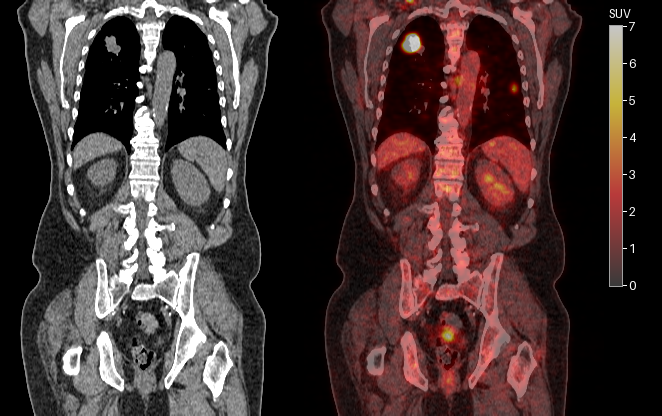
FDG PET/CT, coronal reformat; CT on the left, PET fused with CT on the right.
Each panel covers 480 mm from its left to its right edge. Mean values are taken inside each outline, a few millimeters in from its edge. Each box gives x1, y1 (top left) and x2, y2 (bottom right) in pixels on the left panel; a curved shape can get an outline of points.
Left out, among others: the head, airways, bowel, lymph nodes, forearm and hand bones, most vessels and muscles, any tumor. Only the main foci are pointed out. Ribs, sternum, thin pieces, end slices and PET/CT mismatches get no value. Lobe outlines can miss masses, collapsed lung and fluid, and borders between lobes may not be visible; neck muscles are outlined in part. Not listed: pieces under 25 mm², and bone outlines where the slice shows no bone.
The plane lies in the back part of the trunk.
On this slice:
- Left kidney: x1=171 y1=159 x2=210 y2=205; SUVmean about 2.4, similar to the liver
- Right kidney: x1=86 y1=159 x2=116 y2=185; SUVmean about 2.0, below the liver
- Liver: x1=73 y1=133 x2=121 y2=168; SUVmean about 2.5
- Left lower lobe: x1=166 y1=67 x2=224 y2=149; SUVmean about 0.7, well below the liver
- Right lower lobe: x1=72 y1=64 x2=138 y2=151; SUVmean about 0.6, well below the liver
- Left upper lobe: x1=163 y1=15 x2=217 y2=96; SUVmean about 0.6 outside the focus, well below the liver
- Right upper lobe: x1=84 y1=17 x2=139 y2=78; SUVmean about 0.5, well below the liver
- Spleen: x1=178 y1=137 x2=226 y2=192; SUVmean about 2.2, similar to the liver
- Aorta: x1=152 y1=51 x2=175 y2=126; SUVmean about 2.0, below the liver
- Left deep back muscles: x1=166 y1=242 x2=179 y2=254 and x1=158 y1=0 x2=167 y2=3
- Right deep back muscles: x1=100 y1=223 x2=127 y2=267 and x1=126 y1=0 x2=141 y2=5; SUVmean about 1.0
- Right gluteus maximus: x1=43 y1=289 x2=69 y2=351 and x1=67 y1=401 x2=72 y2=409; SUVmean about 0.7
- Left gluteus medius: x1=196 y1=260 x2=237 y2=338; SUVmean about 0.8
- Right gluteus medius: x1=76 y1=262 x2=96 y2=318; SUVmean about 0.7
- Left gluteus minimus: x1=200 y1=319 x2=213 y2=338
- Left psoas: x1=159 y1=189 x2=173 y2=209
- Right psoas: x1=115 y1=182 x2=128 y2=201
- Left ilium, acetabulum and ischium: outline 194,251 198,253 198,259 195,274 193,275 193,286 191,287 191,304 193,305 193,319 201,333 205,335 205,338 197,343 193,355 180,367 167,389 164,385 164,377 174,363 181,323 180,313 176,310 178,290 180,289 180,275 178,274 187,261 187,255; SUVmean about 1.6
- Right hip bone: x1=97 y1=332 x2=123 y2=391; SUVmean about 1.9
- Right ilium: x1=95 y1=259 x2=111 y2=318; SUVmean about 1.7
- Sacrum: x1=131 y1=270 x2=179 y2=306 and x1=108 y1=274 x2=132 y2=310; SUVmean about 1.7
- Left clavicle: x1=207 y1=0 x2=217 y2=3
- Left femur: x1=203 y1=341 x2=231 y2=398 and x1=197 y1=339 x2=204 y2=349; SUVmean about 1.4
- Right femur: x1=63 y1=347 x2=80 y2=376; SUVmean about 0.5
- Left scapula: outline 211,6 219,11 225,9 228,13 229,33 237,60 237,81 239,84 238,102 235,108 233,106 235,81 233,78 229,37 221,24 210,18 209,11 and x1=237 y1=0 x2=248 y2=5; SUVmean about 1.5
- Right scapula: outline 70,11 73,15 83,15 84,18 70,30 64,45 61,62 62,93 67,103 66,108 64,108 60,98 59,66 64,44 65,21; SUVmean about 1.4
- Vertebrae (parts of 13 levels): x1=141 y1=0 x2=162 y2=8 and x1=125 y1=6 x2=144 y2=18 and x1=155 y1=6 x2=169 y2=16 and x1=142 y1=24 x2=158 y2=38 and x1=144 y1=41 x2=157 y2=53 and x1=145 y1=54 x2=154 y2=63 and x1=141 y1=131 x2=151 y2=141 and x1=134 y1=142 x2=157 y2=158 and x1=130 y1=161 x2=158 y2=177 and x1=130 y1=180 x2=157 y2=200 and x1=117 y1=202 x2=134 y2=216 and x1=148 y1=202 x2=156 y2=214 and x1=123 y1=217 x2=129 y2=233 and outline 152,217 158,225 173,223 173,229 154,230 155,248 148,244 145,237 145,229 152,229 150,224 and x1=130 y1=219 x2=133 y2=229 and x1=125 y1=229 x2=137 y2=248 and x1=147 y1=238 x2=162 y2=265 and x1=122 y1=249 x2=137 y2=265 and x1=148 y1=257 x2=165 y2=274 and x1=122 y1=264 x2=136 y2=274; SUVmean about 2.5
- Right ribs: x1=104 y1=7 x2=125 y2=18 and x1=136 y1=22 x2=140 y2=29 and x1=88 y1=30 x2=94 y2=38 and x1=82 y1=47 x2=86 y2=55 and x1=79 y1=62 x2=83 y2=70 and x1=76 y1=75 x2=80 y2=85 and x1=74 y1=92 x2=79 y2=102 and x1=72 y1=109 x2=76 y2=119 and x1=68 y1=127 x2=72 y2=140 and x1=67 y1=156 x2=70 y2=166 and x1=68 y1=184 x2=72 y2=194 and x1=80 y1=208 x2=85 y2=214
- Left ribs: outline 170,7 177,7 184,13 195,15 201,23 192,20 184,14 176,14 175,12 170,12 and x1=160 y1=22 x2=163 y2=29 and x1=208 y1=36 x2=213 y2=44 and x1=213 y1=51 x2=218 y2=59 and x1=216 y1=66 x2=221 y2=74 and x1=218 y1=82 x2=223 y2=91 and x1=220 y1=97 x2=224 y2=106 and x1=222 y1=116 x2=224 y2=126 and x1=227 y1=141 x2=230 y2=149 and x1=227 y1=169 x2=231 y2=179 and x1=224 y1=199 x2=228 y2=207
On PET there is increased uptake at x1=182 y1=176 x2=186 y2=179, in or next to the left kidney (peak SUV 4.5 in this picture).
There is a focus of increased uptake in the right lung field, in or next to the right upper lobe (peak over SUV 7, where the scale ends), at x1=97 y1=34 x2=116 y2=51. Focal uptake in the lower neck, right of the midline, at x1=102 y1=0 x2=108 y2=3: peak SUV 6.6 in this picture. A focus of increased uptake lies in the left upper lobe, at x1=208 y1=84 x2=212 y2=91; peak SUV 4.7 in this picture. A focus of increased uptake lies in the chest, near the midline, next to the aorta, at x1=151 y1=77 x2=154 y2=83; peak SUV 4.1 in this picture.
There is increased uptake at x1=138 y1=330 x2=148 y2=340 (peak SUV 6.9 in this picture).